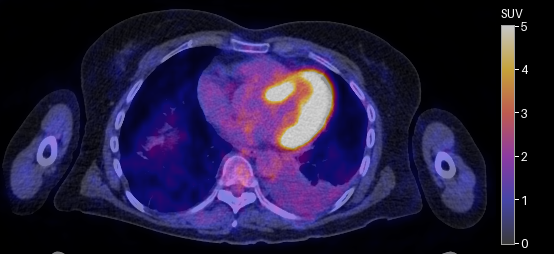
18F-FDG PET/CT, transverse slice; PET fused with CT.
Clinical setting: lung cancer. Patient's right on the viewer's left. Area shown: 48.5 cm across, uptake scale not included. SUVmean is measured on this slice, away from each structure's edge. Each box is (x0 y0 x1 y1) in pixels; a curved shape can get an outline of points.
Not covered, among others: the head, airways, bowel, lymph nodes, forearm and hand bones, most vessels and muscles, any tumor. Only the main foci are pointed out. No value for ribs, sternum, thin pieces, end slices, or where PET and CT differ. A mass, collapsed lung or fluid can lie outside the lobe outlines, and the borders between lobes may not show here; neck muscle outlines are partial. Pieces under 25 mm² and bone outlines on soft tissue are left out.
Thoracic level.
Lower lobe of the left lung: (300 164 315 174) and (299 152 314 160) and (318 163 330 174). Lower lobe of the right lung, (120 120 231 211), mean SUV 0.9. The middle lobe of the right lung is at (120 47 217 139), mean SUV 0.6. The upper lobe of the left lung is at (310 72 367 179) and (308 174 315 182), mean SUV 0.6. Heart muscle outline 294,72 310,72 322,78 327,84 328,103 313,133 299,142 286,143 280,139 283,135 299,131 314,116 318,107 317,88 308,80 297,80 277,97 266,96 263,91: above the display maximum of SUV 5. The left atrium is at (228 114 280 143), mean SUV 2.0. Right atrium (197 69 233 123): mean SUV 1.5. The left ventricle is at (255 81 317 136), mean SUV 3.4. Right ventricle, (229 57 293 90), mean SUV 1.9. The aorta is at (255 151 280 176) and (232 86 248 110), mean SUV 2.0. The left paraspinal muscles are at (240 206 280 228), mean SUV 0.8. The right paraspinal muscles are at (194 204 230 227), mean SUV 1.2. Left humerus (435 151 454 177): mean SUV 0.8. The right humerus is at (37 135 57 165), mean SUV 0.8. Sternum at (232 39 269 52). Vertebra (221 155 254 187) and (218 192 254 211): mean SUV 2.0. Right ribs at (161 40 191 62) and (127 80 142 102) and (115 112 123 128) and (111 137 117 151) and (114 160 120 176) and (193 186 218 211) and (126 192 143 211). Left ribs: (312 54 339 73) and (351 83 364 99) and (368 106 374 120) and (368 129 373 147) and (360 157 368 174) and (254 185 294 217) and (329 189 353 213).